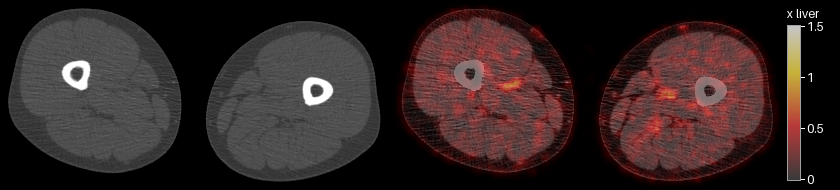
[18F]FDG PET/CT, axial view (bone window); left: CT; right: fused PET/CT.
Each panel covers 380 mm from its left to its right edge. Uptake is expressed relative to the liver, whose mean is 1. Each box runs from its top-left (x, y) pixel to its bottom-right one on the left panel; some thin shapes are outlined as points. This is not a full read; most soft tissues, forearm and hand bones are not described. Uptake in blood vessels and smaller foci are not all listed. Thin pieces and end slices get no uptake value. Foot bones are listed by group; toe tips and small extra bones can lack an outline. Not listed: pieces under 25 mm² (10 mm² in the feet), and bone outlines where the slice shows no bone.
Thighs.
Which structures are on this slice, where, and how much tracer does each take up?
Outlined structures:
Left femur: (301, 76) to (333, 106); mean uptake 0.1 times the liver's
Right femur: (61, 59) to (90, 90); mean uptake 0.1 times the liver's